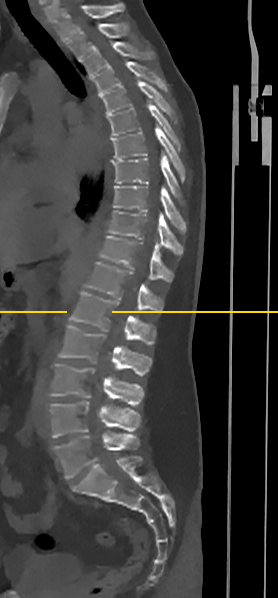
The yellow line on this side view shows where the following axial slice lies.
The line crosses the L1 vertebral body.
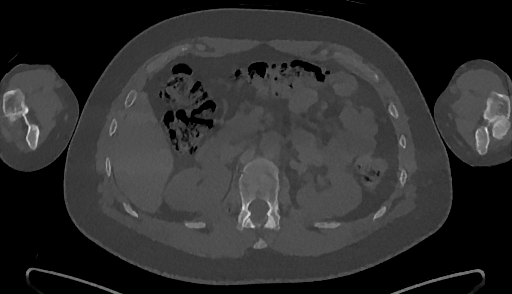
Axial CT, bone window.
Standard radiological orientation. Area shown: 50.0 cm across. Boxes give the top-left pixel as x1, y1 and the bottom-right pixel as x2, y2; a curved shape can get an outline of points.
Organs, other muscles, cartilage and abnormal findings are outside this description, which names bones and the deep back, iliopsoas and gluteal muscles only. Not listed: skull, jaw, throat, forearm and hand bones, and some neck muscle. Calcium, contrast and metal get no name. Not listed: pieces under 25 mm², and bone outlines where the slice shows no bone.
Part of T12 at x1=244 y1=219 x2=251 y2=227 and x1=255 y1=242 x2=266 y2=247. The L1 vertebra is at x1=236 y1=157 x2=281 y2=230. Left 8th rib at x1=389 y1=103 x2=397 y2=117. The left 9th rib is at x1=400 y1=135 x2=405 y2=148. Left 10th rib at x1=400 y1=171 x2=407 y2=187. Left 11th rib: x1=372 y1=208 x2=385 y2=219. The left 12th rib is at x1=314 y1=223 x2=339 y2=227. Right 8th rib at x1=124 y1=91 x2=136 y2=107. The right 9th rib is at x1=109 y1=120 x2=116 y2=136. Right 10th rib: x1=106 y1=158 x2=110 y2=176. The right 11th rib is at x1=124 y1=205 x2=137 y2=217. Right 12th rib at x1=185 y1=222 x2=205 y2=227. Left humerus: x1=476 y1=91 x2=510 y2=153. Right humerus: x1=3 y1=88 x2=39 y2=149. The left deep back muscles are at x1=269 y1=222 x2=342 y2=253. Right deep back muscles: x1=172 y1=223 x2=251 y2=256. Left psoas at x1=283 y1=183 x2=287 y2=197. The right psoas is at x1=229 y1=191 x2=236 y2=204.